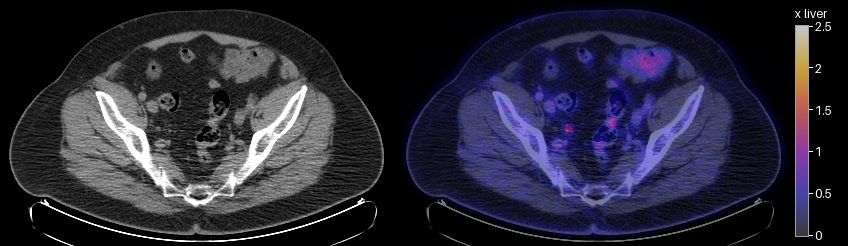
FDG PET/CT, axial slice; left: CT; right: fused PET/CT.
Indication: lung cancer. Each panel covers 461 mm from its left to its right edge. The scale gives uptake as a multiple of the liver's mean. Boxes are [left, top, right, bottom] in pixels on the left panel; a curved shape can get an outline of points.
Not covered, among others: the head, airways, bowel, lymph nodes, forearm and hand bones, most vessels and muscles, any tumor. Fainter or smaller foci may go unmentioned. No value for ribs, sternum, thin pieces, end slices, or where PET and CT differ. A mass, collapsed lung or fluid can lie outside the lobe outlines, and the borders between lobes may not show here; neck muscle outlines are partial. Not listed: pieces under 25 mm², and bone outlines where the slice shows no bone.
Pelvis.
Left external iliac artery: [246, 98, 253, 109]. Right external iliac artery at [138, 92, 145, 100]. Left external iliac vein: [234, 109, 246, 124]. Right iliac vein: [146, 101, 156, 113]. Left gluteus maximus [233, 159, 321, 208]: mean uptake 0.2 times the liver's. Right gluteus maximus [64, 151, 165, 211]: mean uptake 0.3 times the liver's. Left gluteus medius, outline 321,100 328,103 331,112 328,136 322,150 307,158 271,166 270,161 307,130, mean uptake 0.2 times the liver's. The right gluteus medius is at [64, 98, 125, 162], mean uptake 0.3 times the liver's. Left gluteus minimus outline 307,93 318,98 314,112 297,137 277,146 278,139 300,114: mean uptake 0.2 times the liver's. The right gluteus minimus is at outline 84,94 89,94 95,100 101,117 123,142 124,148 112,144 93,126 84,106, mean uptake 0.3 times the liver's. Left iliopsoas, [251, 82, 298, 129], mean uptake 0.2 times the liver's. Right iliopsoas, [96, 80, 145, 127], mean uptake 0.2 times the liver's. Left ilium outline 303,86 306,91 291,126 273,143 266,156 252,171 240,183 236,183 233,176 247,160 255,133 271,124: mean uptake 0.5 times the liver's. Right ilium, outline 97,91 109,96 119,113 144,133 151,162 159,172 159,179 155,180 150,175 123,139 108,125 96,96, mean uptake 0.5 times the liver's. The sacrum is at outline 163,171 168,181 181,191 189,185 204,185 215,192 231,175 234,182 232,195 215,195 204,204 197,205 181,195 165,196 161,185, mean uptake 0.4 times the liver's.